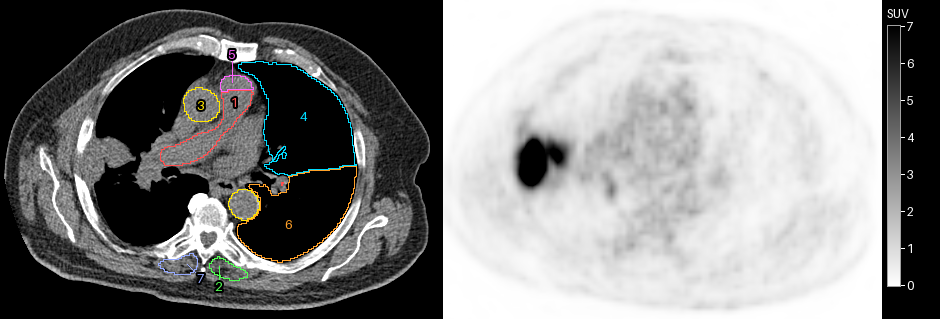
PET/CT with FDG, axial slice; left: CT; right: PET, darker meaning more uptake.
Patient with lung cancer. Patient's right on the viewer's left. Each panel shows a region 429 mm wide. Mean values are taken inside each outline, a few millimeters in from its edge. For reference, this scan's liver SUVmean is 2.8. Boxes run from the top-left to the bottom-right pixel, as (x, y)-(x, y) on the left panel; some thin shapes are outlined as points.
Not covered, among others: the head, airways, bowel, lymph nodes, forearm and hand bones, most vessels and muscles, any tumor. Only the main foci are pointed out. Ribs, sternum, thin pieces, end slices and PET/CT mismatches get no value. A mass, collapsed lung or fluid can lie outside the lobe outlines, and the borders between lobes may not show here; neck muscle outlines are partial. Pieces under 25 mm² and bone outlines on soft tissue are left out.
Thoracic level.
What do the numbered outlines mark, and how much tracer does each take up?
1: pulmonary artery, SUVmean about 2.1, below the liver
2: left deep back muscles, SUVmean about 0.6
3: aorta, SUVmean about 1.9, below the liver
4: left upper lobe, SUVmean about 0.5, well below the liver
5: right ventricular outflow tract at its junction with the pulmonary artery, SUVmean about 1.4, below the liver
6: left lower lobe, SUVmean about 0.5, well below the liver
7: right deep back muscles, SUVmean about 0.8
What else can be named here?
Right lower lobe: (95, 175)-(207, 245) and (115, 174)-(133, 180) and (120, 167)-(135, 173); SUVmean about 0.8, well below the liver
Right middle lobe: (97, 90)-(159, 168); SUVmean about 0.9, well below the liver
Right upper lobe: (115, 55)-(213, 131); SUVmean about 0.6, well below the liver
Left scapula: outline (379, 216) (386, 218) (385, 224) (368, 228) (362, 234) (358, 249) (353, 256) (344, 264) (333, 269) (325, 279) (322, 279) (329, 268) (341, 264) (352, 254) (365, 225)
Right scapula: outline (41, 150) (50, 161) (58, 181) (55, 203) (72, 230) (74, 240) (69, 236) (67, 227) (54, 207) (52, 200) (54, 180) (41, 166)
Sternum: (217, 39)-(257, 62)
Vertebrae (parts of two levels): (192, 195)-(225, 217) and (189, 195)-(202, 208) and outline (195, 223) (220, 230) (222, 242) (239, 256) (242, 265) (235, 265) (222, 251) (212, 248) (218, 233) (211, 228) (200, 230) (202, 246) (169, 258) (175, 247) (194, 235) and (198, 249)-(213, 263); SUVmean about 1.5
Right ribs: outline (147, 53) (154, 55) (133, 71) (124, 75) (116, 85) (118, 81) (112, 81) (110, 86) (107, 86) (103, 91) (115, 75) and (78, 119)-(91, 152) and outline (75, 176) (85, 184) (97, 216) (97, 228) (106, 240) (94, 228) (84, 212) and outline (186, 221) (190, 225) (190, 234) (170, 249) (165, 256) (144, 252) (152, 250) (179, 233) and (112, 244)-(132, 252)
Left ribs: (312, 69)-(336, 89) and (354, 132)-(364, 166) and outline (354, 204) (359, 204) (356, 214) (342, 237) (314, 262) (293, 272) (247, 266) (225, 238) (231, 224) (232, 234) (249, 252) (271, 263) (288, 266) (319, 247) (338, 228)
There is a focus of increased uptake in the chest, right of the midline, next to the right middle lobe and a right rib (peak over SUV 7, where the scale ends), at (73, 135)-(125, 189).